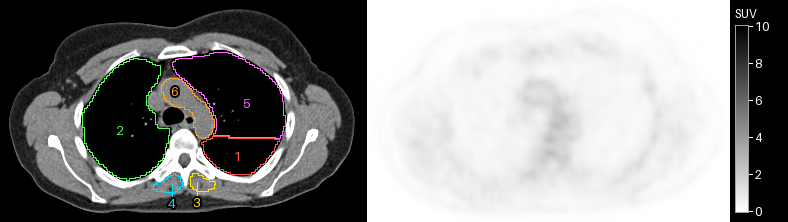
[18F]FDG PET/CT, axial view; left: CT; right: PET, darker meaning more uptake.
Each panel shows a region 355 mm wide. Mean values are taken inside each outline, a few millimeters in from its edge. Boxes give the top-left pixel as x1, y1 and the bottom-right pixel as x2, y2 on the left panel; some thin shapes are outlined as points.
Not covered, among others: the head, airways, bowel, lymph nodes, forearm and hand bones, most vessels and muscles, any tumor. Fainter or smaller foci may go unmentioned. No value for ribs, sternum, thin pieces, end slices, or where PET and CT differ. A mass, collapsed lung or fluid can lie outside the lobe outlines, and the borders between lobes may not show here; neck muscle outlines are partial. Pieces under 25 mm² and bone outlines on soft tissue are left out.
Chest.
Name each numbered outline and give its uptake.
1: left lower lobe, SUVmean 0.4
2: right upper lobe, SUVmean 0.4
3: left deep back muscles, SUVmean 0.7
4: right deep back muscles, SUVmean 0.9
5: left upper lobe, SUVmean 0.4
6: aorta, SUVmean 1.4
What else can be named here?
Left scapula: outline 311,129 317,130 315,139 304,147 297,162 277,179 272,193 262,194 279,174 296,160 306,135
Right scapula: outline 51,135 56,136 59,140 70,168 103,201 92,199 90,189 69,170 61,152 49,145 48,138
Sternum: x1=159 y1=46 x2=193 y2=58
Vertebrae (parts of two levels): x1=172 y1=130 x2=197 y2=147 and outline 172,150 192,150 195,160 208,168 214,177 207,177 193,167 189,171 175,169 162,180 156,180 158,173 172,161 and x1=181 y1=172 x2=188 y2=183
Right ribs: x1=107 y1=53 x2=135 y2=72 and x1=75 y1=102 x2=81 y2=126 and x1=76 y1=138 x2=86 y2=157 and outline 167,151 170,158 154,177 131,186 110,183 96,171 96,168 102,168 121,181 136,179 142,181 161,164
Left ribs: x1=215 y1=44 x2=243 y2=57 and x1=275 y1=75 x2=289 y2=98 and x1=286 y1=113 x2=292 y2=138 and outline 199,149 215,168 239,178 249,178 278,150 280,154 274,166 262,177 254,181 236,181 214,175 198,159